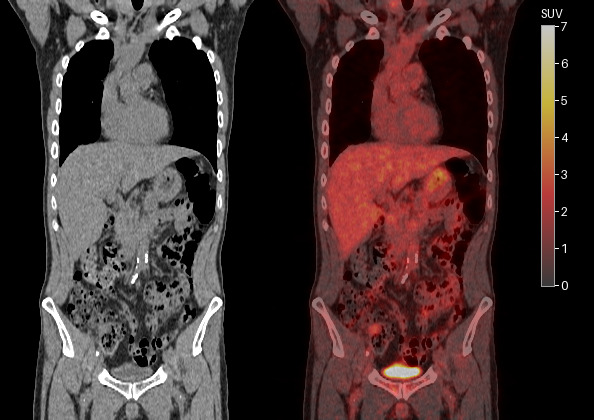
18F-FDG PET/CT, coronal view; CT on the left, PET fused with CT on the right.
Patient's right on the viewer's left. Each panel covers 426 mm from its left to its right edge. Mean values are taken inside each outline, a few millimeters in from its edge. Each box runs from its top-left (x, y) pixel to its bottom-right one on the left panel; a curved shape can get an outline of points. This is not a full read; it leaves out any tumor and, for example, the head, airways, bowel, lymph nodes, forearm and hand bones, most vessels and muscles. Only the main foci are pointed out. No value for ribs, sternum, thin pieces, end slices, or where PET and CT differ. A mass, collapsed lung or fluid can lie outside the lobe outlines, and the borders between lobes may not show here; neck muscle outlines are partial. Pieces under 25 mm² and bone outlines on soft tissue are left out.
The plane lies in the front part of the trunk.
Urinary bladder (110, 364) to (151, 380): peak above SUV 7, the top of the scale. Liver (56, 141) to (187, 260): SUVmean 2.4. The left lower lobe is at (170, 126) to (216, 170), SUVmean 0.3. Right lower lobe (59, 82) to (101, 164): SUVmean 0.3. Right middle lobe: (62, 84) to (69, 95) and (98, 90) to (98, 119) and (79, 103) to (83, 106). Left upper lobe (149, 37) to (216, 138): SUVmean 0.4. Right upper lobe, (63, 41) to (112, 87), SUVmean 0.4. The pancreas is at (114, 206) to (133, 235) and (143, 193) to (156, 209), SUVmean 2.1. Stomach, (153, 167) to (181, 201), SUVmean 2.7; within 1 cm of its outline or inside it: peak SUV 4.2 in this picture. Left thyroid lobe: (140, 0) to (150, 12). Right thyroid lobe at (120, 0) to (132, 18). Myocardium, outline (142, 97) (157, 101) (169, 112) (169, 134) (152, 143) (135, 138) (130, 125) (130, 109) (132, 107) (136, 114) (137, 128) (146, 139) (155, 139) (164, 134) (167, 128) (165, 116) (158, 108) (143, 104), SUVmean 1.2. The right atrium is at (99, 86) to (122, 130), SUVmean 1.5. Left ventricle (132, 99) to (166, 138): SUVmean 1.7. Right ventricle (109, 105) to (138, 141): SUVmean 1.6. The aorta is at (118, 45) to (143, 100) and (137, 236) to (148, 265), SUVmean 1.9. Left external iliac artery: (168, 347) to (172, 351). Right common iliac artery at (130, 266) to (140, 282). The right external iliac artery is at (95, 349) to (99, 355). Left external iliac or femoral vein: (163, 349) to (170, 365). Right external iliac or femoral vein at (96, 354) to (103, 366). The portal and splenic vein is at (106, 189) to (124, 207). Pulmonary artery, (132, 64) to (152, 89), SUVmean 1.7. Left gluteus medius: (209, 319) to (218, 353). Right gluteus medius at (45, 330) to (49, 348). Left gluteus minimus, (203, 321) to (216, 355), SUVmean 0.8. Right gluteus minimus, (47, 313) to (59, 355), SUVmean 0.7. Left iliopsoas (173, 309) to (205, 391): SUVmean 0.9. The right iliopsoas is at (62, 317) to (92, 393), SUVmean 0.9. The left ilium is at outline (214, 296) (221, 300) (221, 305) (209, 315) (200, 339) (200, 350) (194, 355) (193, 341) (196, 332) (204, 320), SUVmean 0.9. The left pubic bone is at (133, 367) to (164, 398), SUVmean 1.8. Right ilium outline (48, 296) (51, 298) (56, 314) (61, 319) (70, 339) (73, 355) (66, 355) (62, 350) (63, 341) (59, 335) (57, 322) (51, 313) (41, 305) (41, 302): SUVmean 1.0. The right pubic bone is at (99, 369) to (130, 398), SUVmean 2.0. The left clavicle is at outline (176, 7) (178, 7) (180, 11) (177, 18) (157, 29) (164, 21) (166, 15), SUVmean 0.7. Right clavicle, (91, 11) to (106, 23), SUVmean 0.6. Right ribs at (95, 28) to (108, 38) and (76, 41) to (83, 51) and (62, 56) to (68, 68) and (57, 75) to (61, 87) and (56, 99) to (61, 113) and (52, 120) to (58, 134) and (51, 142) to (56, 156) and (51, 174) to (55, 185) and (52, 197) to (55, 209) and (53, 221) to (56, 230). The left ribs are at (165, 28) to (178, 40) and (192, 37) to (199, 50) and (207, 51) to (213, 63) and (214, 71) to (218, 83) and (217, 92) to (221, 104) and (217, 112) to (222, 126) and (217, 141) to (221, 156) and (217, 171) to (221, 181) and (217, 195) to (220, 207).